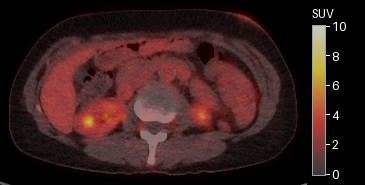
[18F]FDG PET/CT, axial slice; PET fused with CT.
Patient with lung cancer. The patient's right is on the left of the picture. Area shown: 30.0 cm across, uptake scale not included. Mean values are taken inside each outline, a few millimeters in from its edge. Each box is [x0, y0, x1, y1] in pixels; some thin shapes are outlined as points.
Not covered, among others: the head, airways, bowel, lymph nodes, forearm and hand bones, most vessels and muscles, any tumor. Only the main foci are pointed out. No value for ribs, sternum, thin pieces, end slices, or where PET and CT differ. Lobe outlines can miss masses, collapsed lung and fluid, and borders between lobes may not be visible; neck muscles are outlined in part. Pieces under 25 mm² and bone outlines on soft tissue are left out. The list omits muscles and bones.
The slice passes through the abdomen.
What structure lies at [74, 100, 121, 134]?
Right kidney, SUVmean 3.9.
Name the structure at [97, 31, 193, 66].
Stomach, SUVmean 1.9.
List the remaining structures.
Left kidney: [194, 106, 210, 125]; SUVmean 4.5
Inferior vena cava: [136, 77, 146, 83]
Aorta: [157, 69, 175, 80]
Liver: outline 103,41 118,41 112,49 97,48 95,54 73,72 75,111 70,131 63,133 43,111 40,102 43,83 57,63 82,47; SUVmean 2.6
Gallbladder: [74, 66, 86, 79]
Increased uptake in or close to the left kidney lies at [198, 110, 205, 119]; peak SUV 5.2 in this picture. On PET there is increased uptake at [83, 115, 95, 128], [103, 106, 114, 122] and [115, 114, 124, 122], in or next to the right kidney (brightest of these: peak SUV 6.9 in this picture).